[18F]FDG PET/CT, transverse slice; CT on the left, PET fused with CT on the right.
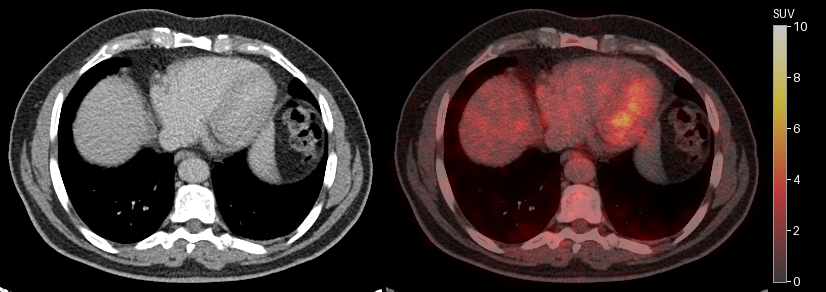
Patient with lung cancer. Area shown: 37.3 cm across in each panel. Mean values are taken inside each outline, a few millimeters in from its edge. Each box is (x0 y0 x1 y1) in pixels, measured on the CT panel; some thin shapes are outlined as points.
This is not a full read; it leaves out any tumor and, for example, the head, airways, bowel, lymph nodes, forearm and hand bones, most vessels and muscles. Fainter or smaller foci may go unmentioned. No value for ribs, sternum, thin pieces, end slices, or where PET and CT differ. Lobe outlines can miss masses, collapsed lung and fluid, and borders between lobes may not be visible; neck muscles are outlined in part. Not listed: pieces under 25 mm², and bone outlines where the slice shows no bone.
Lower chest and upper abdomen.
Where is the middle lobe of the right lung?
Outline 116,58 126,59 129,63 104,75 84,93 71,123 72,143 59,148 59,118 70,93 87,70 102,61.
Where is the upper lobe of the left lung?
At (289 78 317 108).
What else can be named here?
Right paraspinal muscles: (142 241 185 262); mean SUV 1.3
Left paraspinal muscles: (195 243 241 265); mean SUV 0.9
Sternum: (173 34 210 49)
Heart muscle: (204 69 277 149); mean SUV 2.3, similar to the liver
Aorta: (178 158 209 182); mean SUV 1.6, below the liver
IVC: (159 130 185 151)
Left ventricle: (222 83 266 132); mean SUV 4.1, above the liver
Liver: (75 80 148 163); mean SUV 2.2
Lower lobe of the right lung: (59 144 175 243); mean SUV 0.6, well below the liver
Right atrium: (152 89 197 142); mean SUV 2.2, similar to the liver
Right ribs: (79 46 109 74) and (50 93 61 140) and outline 53,161 57,166 64,192 68,198 66,203 68,211 62,205 53,185 52,169 50,168 and (171 216 175 223) and (82 230 117 252) and (138 232 164 248)
Left ribs: (267 47 306 82) and (319 96 332 131) and (324 155 335 186) and (287 207 318 243) and (223 234 263 252)
Right ventricle: (166 56 258 120); mean SUV 1.9, similar to the liver
Lower lobe of the left lung: (212 149 326 240); mean SUV 0.5, well below the liver
Vertebrae (parts of two levels): (175 186 214 222) and (161 229 226 248) and (187 244 194 251); mean SUV 2.3